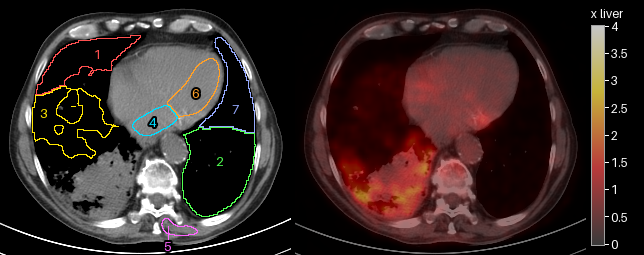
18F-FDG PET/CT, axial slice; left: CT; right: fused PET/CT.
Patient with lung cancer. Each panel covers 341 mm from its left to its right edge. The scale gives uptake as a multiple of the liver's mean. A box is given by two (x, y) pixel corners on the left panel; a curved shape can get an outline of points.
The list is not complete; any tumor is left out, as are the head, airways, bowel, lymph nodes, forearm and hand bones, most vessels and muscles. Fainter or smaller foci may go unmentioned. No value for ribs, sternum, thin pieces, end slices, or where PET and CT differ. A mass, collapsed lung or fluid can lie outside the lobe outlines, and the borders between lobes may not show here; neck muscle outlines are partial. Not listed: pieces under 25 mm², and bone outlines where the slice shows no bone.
Chest.
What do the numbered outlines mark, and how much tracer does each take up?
1: right middle lobe, mean uptake 0.1 times the liver's
2: left lower lobe, mean uptake 0.2 times the liver's
3: right lower lobe, mean uptake 0.3 times the liver's
4: left atrium, mean uptake 0.7 times the liver's
5: left deep back muscles, mean uptake 0.3 times the liver's
6: left ventricle, mean uptake 0.6 times the liver's
7: left upper lobe, mean uptake 0.1 times the liver's
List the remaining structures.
Myocardium: outline (204, 53) (216, 54) (221, 59) (225, 68) (224, 86) (208, 115) (197, 122) (185, 124) (179, 118) (198, 113) (214, 95) (220, 76) (217, 60) (208, 57) (199, 62) (180, 88) (166, 101) (161, 94) (191, 61); mean uptake 0.7 times the liver's
Right atrium: (110, 70)-(158, 119); mean uptake 0.9 times the liver's
Right ventricle: (134, 46)-(203, 93); mean uptake 0.6 times the liver's
Aorta: (162, 135)-(188, 162); mean uptake 0.7 times the liver's
Right deep back muscles: (119, 218)-(151, 234); mean uptake 0.5 times the liver's
Vertebrae (parts of three levels): (139, 159)-(175, 184) and (143, 185)-(173, 195) and (131, 203)-(153, 222) and (151, 208)-(182, 223) and (154, 223)-(159, 232); mean uptake 1.1 times the liver's
Right ribs: (35, 61)-(45, 81) and (26, 108)-(30, 126) and (34, 157)-(45, 185) and (97, 218)-(125, 226)
Left ribs: (241, 60)-(251, 80) and (255, 103)-(259, 121) and (254, 145)-(259, 171) and (174, 191)-(179, 200) and (200, 213)-(230, 225)
An area of increased uptake lies in the chest, right of the midline, covering (46, 135)-(138, 215); peak uptake 2.4 times the liver's mean.